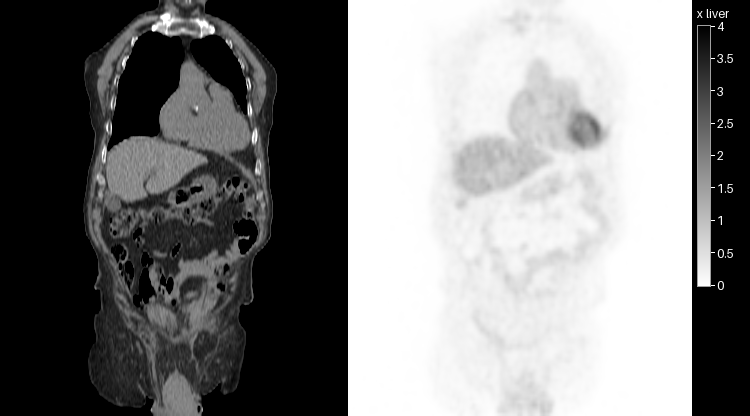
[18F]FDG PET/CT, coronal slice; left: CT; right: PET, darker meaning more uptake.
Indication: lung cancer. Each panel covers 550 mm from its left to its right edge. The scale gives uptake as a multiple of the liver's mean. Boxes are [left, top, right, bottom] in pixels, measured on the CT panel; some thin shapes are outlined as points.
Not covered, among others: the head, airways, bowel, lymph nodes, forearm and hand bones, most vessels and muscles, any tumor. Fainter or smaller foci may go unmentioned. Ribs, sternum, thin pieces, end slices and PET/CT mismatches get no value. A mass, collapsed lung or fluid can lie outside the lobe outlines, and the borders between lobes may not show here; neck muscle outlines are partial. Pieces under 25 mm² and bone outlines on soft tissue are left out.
The plane lies in the front part of the trunk.
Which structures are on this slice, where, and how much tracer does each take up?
On this slice:
Gallbladder: [108, 197, 120, 212]; mean uptake 0.7 times the liver's
Liver: [106, 138, 207, 202]; mean uptake on this slice 1.0 times the whole liver's mean
Right middle lobe: [109, 88, 171, 146]; mean uptake 0.1 times the liver's
Left upper lobe: [191, 34, 247, 112]; mean uptake 0.1 times the liver's
Right upper lobe: [119, 31, 182, 90]; mean uptake 0.1 times the liver's
Stomach: [167, 175, 217, 205]; mean uptake 0.6 times the liver's
Myocardium: [218, 113, 248, 146]; mean uptake 1.8 times the liver's
Right atrium: [159, 91, 192, 140]; mean uptake 0.7 times the liver's
Left ventricle: [232, 125, 241, 137]
Right ventricle: [184, 91, 234, 152]; mean uptake 0.8 times the liver's
Aorta: [180, 63, 209, 108]; mean uptake 0.7 times the liver's
Pulmonary artery: [209, 84, 223, 93]
Right clavicle: [162, 13, 169, 21]
Sternum: [166, 19, 204, 37]
Right ribs: [152, 25, 154, 30] and [131, 38, 136, 46] and [122, 56, 127, 68] and [114, 75, 118, 87] and [111, 97, 115, 108] and [106, 122, 110, 133] and [102, 147, 105, 162]
Left ribs: [226, 41, 232, 49] and [238, 59, 243, 68] and [246, 78, 250, 90] and [248, 103, 251, 115] and [252, 128, 256, 143] and [255, 160, 260, 168]